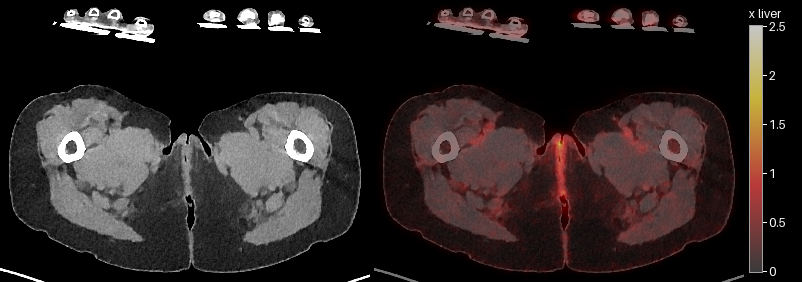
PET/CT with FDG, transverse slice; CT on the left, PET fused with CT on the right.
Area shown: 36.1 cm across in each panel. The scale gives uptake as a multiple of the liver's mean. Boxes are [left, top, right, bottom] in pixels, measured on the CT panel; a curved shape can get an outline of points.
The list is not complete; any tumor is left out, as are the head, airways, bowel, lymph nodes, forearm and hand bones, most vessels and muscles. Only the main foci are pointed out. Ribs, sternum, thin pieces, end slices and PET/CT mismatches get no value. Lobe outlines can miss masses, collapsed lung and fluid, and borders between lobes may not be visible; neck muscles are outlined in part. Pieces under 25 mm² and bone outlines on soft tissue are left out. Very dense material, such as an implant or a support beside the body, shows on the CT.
Level of the upper thighs, below the pelvic bones.
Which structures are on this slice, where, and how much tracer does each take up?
[{"structure": "left gluteus maximus", "location": "[249, 172, 320, 243]", "uptake": "about 0.2 x liver"}, {"structure": "right gluteus maximus", "location": "outline 57,177 70,181 87,201 127,224 134,236 112,236 67,217 52,196 52,181", "uptake": "about 0.2 x liver"}, {"structure": "left femur", "location": "[285, 128, 314, 161]", "uptake": "about 0.3 x liver"}, {"structure": "right femur", "location": "[58, 129, 85, 162]", "uptake": "about 0.2 x liver"}]